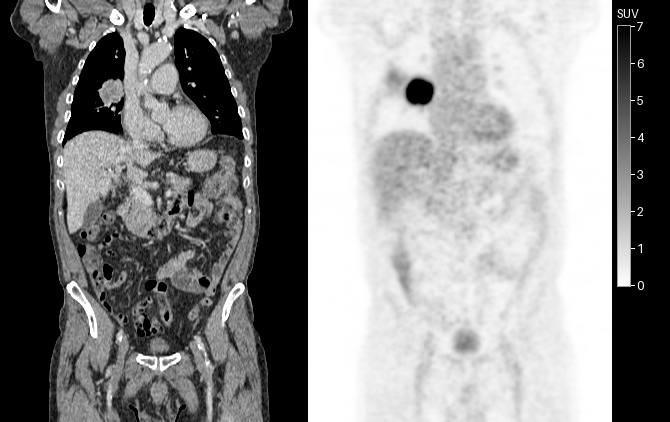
FDG PET/CT, coronal reformat; CT on the left, PET in inverted gray scale on the right.
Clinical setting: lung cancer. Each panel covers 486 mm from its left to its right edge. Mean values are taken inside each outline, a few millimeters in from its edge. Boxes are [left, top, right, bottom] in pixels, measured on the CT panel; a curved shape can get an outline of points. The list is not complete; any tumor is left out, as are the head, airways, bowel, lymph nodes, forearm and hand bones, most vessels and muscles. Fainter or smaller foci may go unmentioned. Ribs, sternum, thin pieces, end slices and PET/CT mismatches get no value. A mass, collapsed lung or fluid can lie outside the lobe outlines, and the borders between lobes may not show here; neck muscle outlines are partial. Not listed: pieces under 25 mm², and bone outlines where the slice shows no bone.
The plane lies in the middle of the trunk.
Outlined structures:
- Urinary bladder: [150, 338, 167, 353]; peak SUV 3.6 in this picture
- Gallbladder: [82, 201, 103, 226]; SUVmean 1.2
- Liver: [63, 131, 163, 233]; SUVmean 2.2
- Left lower lobe: [215, 131, 242, 138]
- Right lower lobe: [62, 122, 117, 143]; SUVmean 0.5
- Right middle lobe: [69, 96, 120, 130]; SUVmean 0.5
- Left upper lobe: [174, 28, 241, 134]; SUVmean 0.4
- Right upper lobe: [85, 32, 124, 74]; SUVmean 0.5
- Pancreas: [123, 197, 152, 230] and [165, 173, 189, 194]; SUVmean 1.4
- Stomach: [186, 150, 216, 172]; SUVmean 2.1
- Left thyroid lobe: [153, 0, 162, 27]; SUVmean 1.1
- Right thyroid lobe: [134, 0, 142, 29]; SUVmean 1.1
- Myocardium: outline 179,103 196,105 207,118 207,132 204,138 194,145 186,145 185,147 183,145 174,145 167,142 165,138 164,128 179,141 193,139 200,132 198,116 190,110 178,110 176,107; SUVmean 1.9
- Right atrium: [123, 103, 159, 142]; SUVmean 1.9
- Left ventricle: [162, 109, 199, 140]; SUVmean 2.3
- Aorta: [137, 43, 169, 117]; SUVmean 2.0
- Left external iliac or femoral artery: outline 195,336 199,336 200,340 203,343 204,350 210,362 209,367 205,363 204,354 198,348
- Right external iliac or femoral artery: [116, 330, 122, 342]
- Left external iliac or femoral vein: [189, 341, 204, 367]; SUVmean 1.4
- Right external iliac or femoral vein: [116, 338, 127, 368]; SUVmean 1.4
- Inferior vena cava: [132, 139, 147, 149]
- Portal and splenic vein: [130, 186, 152, 203] and [115, 165, 120, 175] and [165, 191, 171, 196]; SUVmean 1.5
- Pulmonary artery: [149, 64, 176, 93]; SUVmean 1.8
- Left gluteus medius: [237, 313, 246, 329]
- Right gluteus medius: [65, 313, 77, 340]; SUVmean 0.6
- Left gluteus minimus: [230, 302, 240, 327]; SUVmean 0.6
- Right gluteus minimus: [74, 300, 87, 338]; SUVmean 0.6
- Left iliopsoas: [206, 294, 227, 361]; SUVmean 0.8
- Right iliopsoas: [90, 300, 112, 368]; SUVmean 0.7
- Left ilium: outline 236,283 242,283 243,290 232,300 227,318 223,322 222,313 226,298; SUVmean 0.8
- Left pubic bone: [159, 353, 178, 370]; SUVmean 1.2
- Right ilium: outline 71,281 77,283 78,288 91,308 96,328 95,337 90,335 90,324 85,309 66,288; SUVmean 0.9
- Right pubic bone: [137, 354, 156, 368]; SUVmean 1.3
- Left clavicle: [180, 6, 194, 18]; SUVmean 0.7
- Right clavicle: [110, 9, 122, 25]; SUVmean 0.6
- Left humerus: [245, 0, 254, 5]
- Right humerus: [45, 0, 60, 12]; SUVmean 0.6
- Right ribs: [104, 28, 114, 35] and [89, 41, 94, 50] and [78, 60, 83, 68] and [73, 77, 77, 83] and [66, 94, 72, 104] and [64, 111, 70, 121] and [57, 131, 63, 142] and [57, 156, 61, 166] and [57, 180, 62, 188]
- Left ribs: [184, 24, 197, 31] and [209, 39, 214, 46] and [219, 56, 225, 63] and [225, 69, 230, 78] and [231, 88, 236, 97] and [238, 107, 244, 117] and [243, 128, 248, 140] and [245, 158, 249, 166] and [244, 178, 248, 187]
A focus of increased uptake lies in the right lung field, in or next to the right middle lobe, at [96, 77, 126, 106]; peak above SUV 7, the top of the scale. There is a focus of increased uptake in the right lung field (peak SUV 3.3 in this picture), at [81, 73, 91, 82].